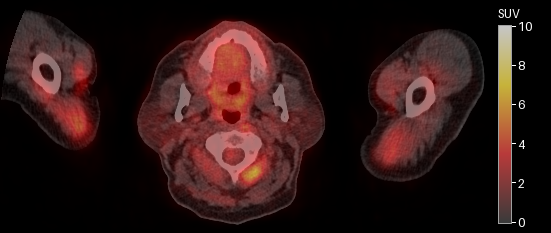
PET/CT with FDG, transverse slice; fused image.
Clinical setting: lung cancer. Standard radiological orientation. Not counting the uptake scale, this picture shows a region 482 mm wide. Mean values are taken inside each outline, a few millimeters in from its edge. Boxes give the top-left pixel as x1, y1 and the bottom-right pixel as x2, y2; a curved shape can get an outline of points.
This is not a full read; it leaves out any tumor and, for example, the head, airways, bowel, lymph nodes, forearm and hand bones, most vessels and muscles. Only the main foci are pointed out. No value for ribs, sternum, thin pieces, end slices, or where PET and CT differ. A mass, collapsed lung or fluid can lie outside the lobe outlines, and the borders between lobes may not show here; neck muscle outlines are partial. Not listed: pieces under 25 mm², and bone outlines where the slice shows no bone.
Level of the upper cervical spine.
Left humerus x1=406 y1=76 x2=434 y2=117: SUVmean 1.1. The right humerus is at x1=32 y1=53 x2=60 y2=93, SUVmean 1.1. The cervical vertebra is at x1=209 y1=131 x2=260 y2=182, SUVmean 1.9.
Focal uptake at the level of the upper neck, left of the midline, next to the spine, at x1=238 y1=153 x2=266 y2=185: peak SUV 6.5 in this picture. An area of increased uptake lies at the level of the upper neck, over 4 cm in front of the spine, near the midline, covering x1=204 y1=36 x2=254 y2=133; peak SUV 5.3 in this picture. Focal uptake in the right arm or shoulder, at x1=57 y1=106 x2=90 y2=138: peak SUV 4.5 in this picture. Focal uptake in the left arm or shoulder, at x1=383 y1=130 x2=403 y2=162: peak SUV 3.8 in this picture. Focal uptake in the right arm or shoulder, at x1=75 y1=65 x2=86 y2=90: peak SUV 3.6 in this picture. Focal uptake in the right arm or shoulder, at x1=39 y1=86 x2=50 y2=100: peak SUV 3.2 in this picture.